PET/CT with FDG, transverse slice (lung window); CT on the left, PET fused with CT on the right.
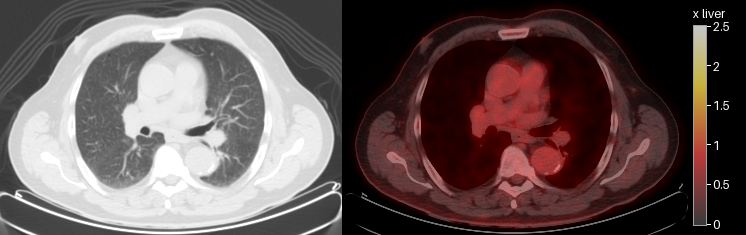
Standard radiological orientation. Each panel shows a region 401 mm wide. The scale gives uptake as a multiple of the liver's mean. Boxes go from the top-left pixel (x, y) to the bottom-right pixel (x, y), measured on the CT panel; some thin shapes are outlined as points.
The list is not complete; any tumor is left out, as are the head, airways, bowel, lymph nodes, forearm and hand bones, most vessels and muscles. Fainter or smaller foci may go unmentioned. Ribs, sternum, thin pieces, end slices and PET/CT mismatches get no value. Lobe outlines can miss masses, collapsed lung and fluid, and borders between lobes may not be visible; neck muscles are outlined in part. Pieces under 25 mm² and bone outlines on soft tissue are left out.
The slice passes through the chest.
The lower lobe of the left lung is at (200, 138) to (259, 187), about 0.3 x liver. The lower lobe of the right lung is at (90, 132) to (164, 189), about 0.4 x liver. The upper lobe of the left lung is at (170, 37) to (264, 140), about 0.2 x liver. Upper lobe of the right lung, (74, 41) to (163, 167), about 0.2 x liver. Aorta, (141, 64) to (173, 94) and (186, 146) to (216, 175), about 0.8 x liver. The pulmonary artery is at outline (182, 64) (193, 66) (197, 73) (188, 99) (162, 121) (131, 128) (130, 121) (136, 114) (160, 103) (171, 94) (176, 70), about 0.8 x liver. The left paraspinal muscles are at (173, 190) to (207, 207), about 0.3 x liver. The right paraspinal muscles are at (132, 191) to (163, 209), about 0.3 x liver. Left scapula: outline (299, 139) (302, 140) (300, 149) (295, 154) (285, 156) (273, 175) (255, 183) (257, 180) (269, 175) (278, 166) (282, 155) (290, 150). Right scapula at outline (43, 152) (49, 153) (58, 160) (65, 177) (85, 186) (82, 187) (64, 178) (59, 167) (55, 163) (46, 162) (42, 158) (41, 155). The sternum is at (152, 27) to (182, 39). Vertebrae (parts of two levels): (154, 148) to (184, 177) and (153, 184) to (186, 196) and (166, 200) to (170, 207). Right ribs at (70, 77) to (80, 102) and (68, 116) to (73, 137) and outline (79, 158) (94, 177) (98, 187) (104, 194) (96, 190) (82, 173) (77, 162). Left ribs at (251, 58) to (266, 90) and (264, 113) to (270, 133) and (249, 147) to (265, 178) and (184, 175) to (200, 186).